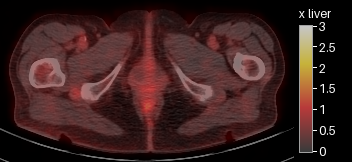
[18F]FDG PET/CT, transverse slice; fused image.
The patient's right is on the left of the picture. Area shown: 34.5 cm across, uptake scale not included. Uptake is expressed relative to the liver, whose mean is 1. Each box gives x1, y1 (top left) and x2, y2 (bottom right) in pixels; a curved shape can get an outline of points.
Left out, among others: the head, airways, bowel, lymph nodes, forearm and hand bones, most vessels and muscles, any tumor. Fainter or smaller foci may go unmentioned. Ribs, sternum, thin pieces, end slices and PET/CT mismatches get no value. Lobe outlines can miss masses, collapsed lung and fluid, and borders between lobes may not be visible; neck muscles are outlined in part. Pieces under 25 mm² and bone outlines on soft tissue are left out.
The slice passes through the pelvis.
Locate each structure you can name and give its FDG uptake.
On this slice:
- Left gluteus maximus: x1=180 y1=88 x2=261 y2=135; mean uptake 0.3 times the liver's
- Right gluteus maximus: x1=29 y1=93 x2=120 y2=134; mean uptake 0.3 times the liver's
- Left iliopsoas: x1=228 y1=48 x2=236 y2=55
- Left inferior pubic (ischiopubic) ramus and ischium: outline 172,63 192,81 209,86 211,96 201,101 189,92; mean uptake 0.3 times the liver's
- Right inferior pubic (ischiopubic) ramus and ischium: outline 120,62 122,64 113,80 96,100 88,101 82,98 81,89 84,84 104,79; mean uptake 0.3 times the liver's
- Left femur: x1=233 y1=53 x2=265 y2=80; mean uptake 0.4 times the liver's
- Right femur: x1=28 y1=57 x2=64 y2=87; mean uptake 0.5 times the liver's